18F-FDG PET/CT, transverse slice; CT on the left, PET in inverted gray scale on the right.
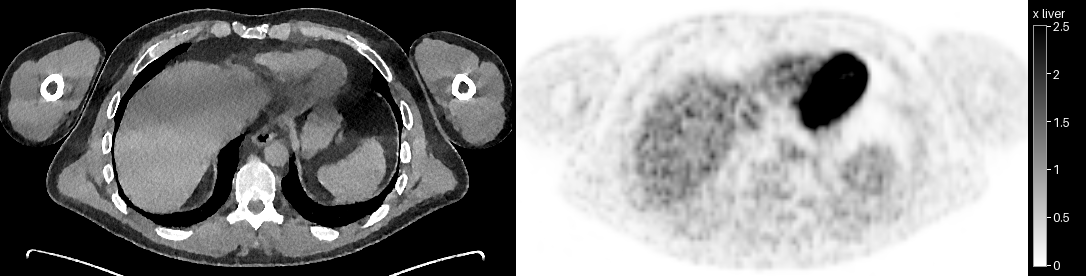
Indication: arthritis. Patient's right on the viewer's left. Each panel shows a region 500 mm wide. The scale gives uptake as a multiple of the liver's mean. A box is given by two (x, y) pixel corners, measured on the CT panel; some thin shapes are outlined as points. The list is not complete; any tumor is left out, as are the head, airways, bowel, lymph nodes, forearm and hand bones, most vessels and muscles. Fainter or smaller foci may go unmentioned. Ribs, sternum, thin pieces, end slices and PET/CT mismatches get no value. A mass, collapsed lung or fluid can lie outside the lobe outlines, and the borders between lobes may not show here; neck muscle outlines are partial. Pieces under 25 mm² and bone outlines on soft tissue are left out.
Level of the lung bases and upper abdomen.
Structures:
Liver: (113, 59)-(278, 213)
Left lower lobe: outline (292, 160) (301, 193) (308, 202) (321, 208) (361, 205) (380, 197) (394, 179) (395, 184) (374, 212) (340, 227) (327, 227) (308, 221) (285, 196) (282, 179) (290, 172) and (391, 100)-(401, 126)
Right lower lobe: outline (239, 137) (243, 138) (237, 148) (231, 189) (212, 215) (191, 225) (167, 227) (150, 221) (141, 213) (166, 217) (203, 208) (216, 195) (222, 151) and (115, 94)-(129, 126)
Right middle lobe: outline (179, 45) (180, 47) (173, 50) (152, 75) (131, 93) (126, 93) (133, 79) (144, 67)
Left upper lobe: (373, 68)-(392, 101)
Spleen: (318, 140)-(387, 202)
Stomach: (298, 102)-(344, 161)
Myocardium: (306, 57)-(347, 97); peak above 2.5 times the liver's mean, the top of the scale
Left ventricle: (324, 66)-(337, 79)
Right ventricle: (255, 48)-(325, 84); mean uptake 1.4 times the liver's
Aorta: (264, 142)-(287, 165); mean uptake 1.0 times the liver's
Inferior vena cava: (224, 117)-(243, 135)
Left deep back muscles: (261, 225)-(316, 253); mean uptake 0.4 times the liver's
Right deep back muscles: (194, 222)-(251, 251); mean uptake 0.4 times the liver's
Left humerus: (451, 73)-(475, 99); mean uptake 0.2 times the liver's
Right humerus: (40, 73)-(63, 101); mean uptake 0.2 times the liver's
Sternum: (240, 27)-(265, 38)
Vertebra: (229, 163)-(280, 232); mean uptake 0.7 times the liver's
Right ribs: (134, 46)-(154, 73) and (107, 92)-(119, 117) and (103, 132)-(111, 153) and (103, 165)-(113, 182) and (112, 194)-(126, 213) and (157, 228)-(192, 239)
Left ribs: outline (355, 41) (370, 48) (384, 61) (391, 75) (390, 80) (383, 76) (368, 57) (358, 51) (360, 46) and (400, 101)-(411, 128) and (400, 141)-(410, 162) and (395, 174)-(407, 193) and (363, 205)-(388, 227) and (308, 226)-(338, 239)